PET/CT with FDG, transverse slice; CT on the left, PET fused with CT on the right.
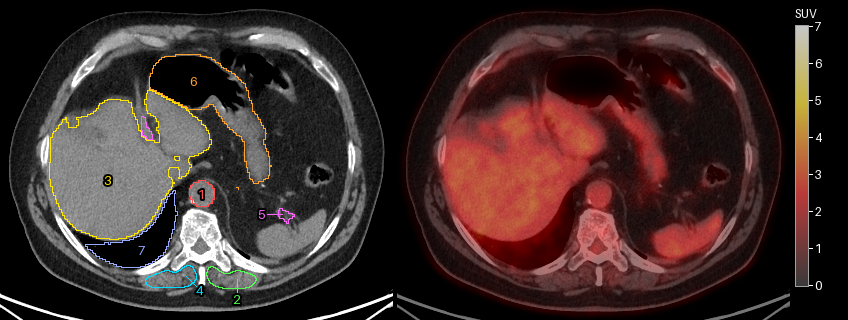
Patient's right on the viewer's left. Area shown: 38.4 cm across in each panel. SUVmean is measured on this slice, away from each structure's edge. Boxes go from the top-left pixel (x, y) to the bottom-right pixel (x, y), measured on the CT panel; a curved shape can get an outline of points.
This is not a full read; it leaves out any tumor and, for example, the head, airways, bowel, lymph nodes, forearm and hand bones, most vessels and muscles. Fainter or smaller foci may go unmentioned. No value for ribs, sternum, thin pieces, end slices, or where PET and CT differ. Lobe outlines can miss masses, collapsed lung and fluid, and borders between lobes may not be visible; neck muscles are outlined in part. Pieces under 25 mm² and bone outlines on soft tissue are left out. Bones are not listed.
Lower chest and upper abdomen.
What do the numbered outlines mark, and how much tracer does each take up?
1: aorta, mean SUV 2.2, below the liver
2: left paraspinal muscles, mean SUV 0.9
3: liver, mean SUV 2.6
4: right paraspinal muscles, mean SUV 0.9
5: portal or splenic vein
6: stomach with its contents, mean SUV 0.8, well below the liver
7: lower lobe of the right lung, mean SUV 1.4, below the liver
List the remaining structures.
Gallbladder: (67, 116) to (77, 126)
Spleen: (255, 208) to (326, 258); mean SUV 2.4, similar to the liver
IVC: (169, 168) to (178, 178)